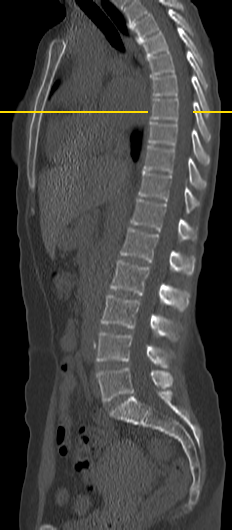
Sagittal CT along the spine; the yellow line, broken over the vertebra, marks the level of the next picture.
The line crosses the T8 vertebral body.
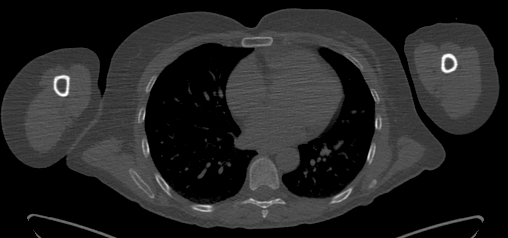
Transverse CT slice, bone window.
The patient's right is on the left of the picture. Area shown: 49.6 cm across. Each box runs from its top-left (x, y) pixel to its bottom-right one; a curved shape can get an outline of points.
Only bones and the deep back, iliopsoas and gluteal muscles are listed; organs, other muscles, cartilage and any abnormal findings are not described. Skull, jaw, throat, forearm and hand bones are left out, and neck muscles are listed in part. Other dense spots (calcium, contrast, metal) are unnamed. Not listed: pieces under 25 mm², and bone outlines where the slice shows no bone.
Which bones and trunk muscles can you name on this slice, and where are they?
Labeled structures:
- Part of T7: (261, 209) to (267, 216)
- T8 vertebra: (249, 159) to (279, 190) and (234, 199) to (285, 207)
- Left 4th rib: (345, 54) to (362, 68)
- Left 5th rib: (371, 89) to (379, 102)
- Left 6th rib: (375, 116) to (380, 128)
- Left 7th rib: (368, 143) to (374, 164)
- Left 8th rib: (329, 188) to (351, 202)
- Right 4th rib: (146, 76) to (156, 91)
- Right 5th rib: (138, 108) to (145, 122)
- Right 6th rib: (141, 139) to (148, 158)
- Right 7th rib: (155, 174) to (171, 196)
- Right 8th rib: (192, 205) to (214, 212)
- Sternum: (241, 36) to (272, 46)
- Left humerus: (440, 53) to (457, 73)
- Right humerus: (53, 74) to (70, 96)
- Left scapula: (370, 180) to (375, 186)
- Right scapula: (129, 169) to (153, 197)
- Left deep back muscles: (271, 205) to (314, 219)
- Right deep back muscles: (223, 205) to (260, 221)